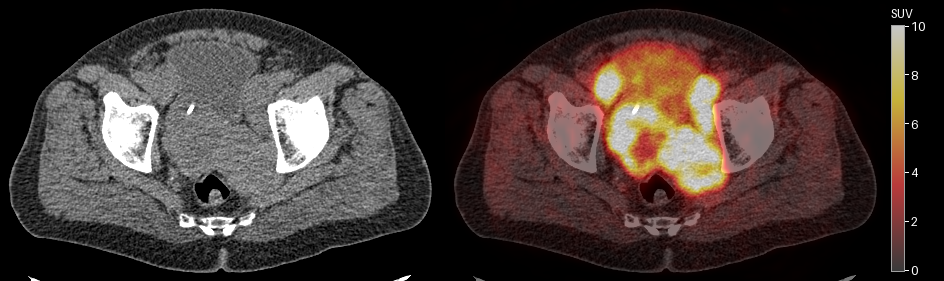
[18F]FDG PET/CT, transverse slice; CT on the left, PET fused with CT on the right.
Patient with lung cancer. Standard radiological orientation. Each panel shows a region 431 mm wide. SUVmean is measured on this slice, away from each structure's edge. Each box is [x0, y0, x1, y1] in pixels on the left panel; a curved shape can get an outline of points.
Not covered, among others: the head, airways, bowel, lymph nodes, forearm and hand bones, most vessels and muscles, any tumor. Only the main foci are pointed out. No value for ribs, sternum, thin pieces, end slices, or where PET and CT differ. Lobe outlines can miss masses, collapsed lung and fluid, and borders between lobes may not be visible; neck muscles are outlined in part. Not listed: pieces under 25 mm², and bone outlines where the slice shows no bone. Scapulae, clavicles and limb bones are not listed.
Pelvis.
[{"structure": "left iliac artery", "location": "[281, 71, 294, 82]"}, {"structure": "right iliac artery", "location": "[134, 71, 146, 87]"}, {"structure": "left iliac vein", "location": "[255, 75, 282, 101]"}, {"structure": "right iliac vein", "location": "[146, 74, 154, 93]"}, {"structure": "left gluteus maximus", "location": "[244, 166, 394, 239]", "uptake": "mean SUV 0.9"}, {"structure": "right gluteus maximus", "location": "[41, 157, 179, 241]", "uptake": "mean SUV 0.8"}, {"structure": "left gluteus medius", "location": "[329, 106, 388, 176]", "uptake": "mean SUV 1.0"}, {"structure": "right gluteus medius", "location": "[46, 106, 99, 179]", "uptake": "mean SUV 1.2"}, {"structure": "left gluteus minimus", "location": "outline 348,97 356,100 359,114 347,141 322,167 309,171 331,139 344,111 344,99", "uptake": "mean SUV 0.9"}, {"structure": "right gluteus minimus", "location": "outline 81,100 88,100 91,105 103,142 119,164 107,162 95,150 81,118", "uptake": "mean SUV 1.4"}, {"structure": "left iliopsoas muscle", "location": "[284, 69, 345, 99]", "uptake": "mean SUV 1.3"}, {"structure": "right iliopsoas muscle", "location": "[97, 72, 146, 104]", "uptake": "mean SUV 1.5"}, {"structure": "left pelvic bone", "location": "[268, 96, 327, 172]", "uptake": "mean SUV 0.8"}, {"structure": "right pelvic bone", "location": "[103, 91, 157, 172]", "uptake": "mean SUV 1.1"}, {"structure": "sacrum", "location": "[199, 217, 235, 235] and [179, 214, 194, 226] and [239, 214, 254, 224]", "uptake": "mean SUV 0.6"}]
There is also increased uptake at [146, 47, 282, 195] (peak above the display maximum of SUV 10).